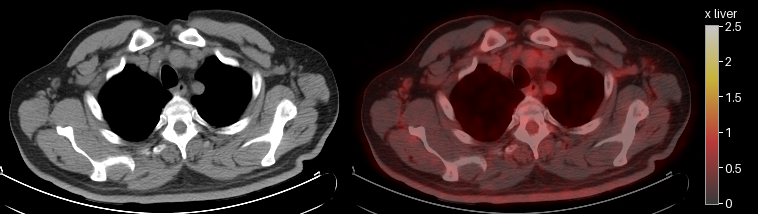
PET/CT with FDG, axial view; CT on the left, PET fused with CT on the right.
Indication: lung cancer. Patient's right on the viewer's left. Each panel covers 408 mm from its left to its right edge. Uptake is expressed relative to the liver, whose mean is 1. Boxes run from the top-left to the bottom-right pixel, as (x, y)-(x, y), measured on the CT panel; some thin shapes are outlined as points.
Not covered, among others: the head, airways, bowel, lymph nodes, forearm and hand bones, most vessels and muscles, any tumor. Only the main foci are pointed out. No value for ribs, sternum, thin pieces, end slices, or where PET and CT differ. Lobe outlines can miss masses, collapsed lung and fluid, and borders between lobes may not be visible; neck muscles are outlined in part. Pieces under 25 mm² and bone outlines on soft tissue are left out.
Thoracic level.
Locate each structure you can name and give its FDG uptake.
| Structure | Location | Uptake |
|---|---|---|
| left upper lobe | (191, 57)-(251, 125) | mean uptake 0.2 times the liver's |
| right upper lobe | (99, 65)-(170, 141) | mean uptake 0.2 times the liver's |
| left deep back muscles | (187, 137)-(211, 161) | mean uptake 0.4 times the liver's |
| right deep back muscles | (152, 142)-(179, 166) | mean uptake 0.4 times the liver's |
| left clavicle | (179, 29)-(204, 45) | mean uptake 0.5 times the liver's |
| right clavicle | (129, 30)-(152, 50) | mean uptake 0.5 times the liver's |
| left scapula | outline (284, 100) (291, 102) (296, 112) (282, 128) (273, 162) (263, 165) (262, 160) (269, 150) (269, 144) (265, 141) (246, 144) (270, 131) (277, 107) | mean uptake 0.3 times the liver's |
| right scapula | outline (67, 126) (72, 129) (76, 146) (94, 161) (101, 162) (110, 157) (123, 156) (132, 162) (132, 168) (125, 163) (115, 163) (106, 169) (103, 180) (93, 179) (94, 166) (91, 161) (78, 152) (66, 136) (57, 131) (58, 127) | mean uptake 0.4 times the liver's |
| vertebrae (parts of three levels) | (165, 97)-(191, 113) and outline (187, 113) (200, 130) (186, 142) (184, 158) (177, 144) (163, 134) (169, 116) and (153, 145)-(163, 152) | - |
| right ribs | (107, 58)-(124, 78) and (88, 97)-(101, 119) and (158, 114)-(165, 127) and (102, 130)-(119, 143) | - |
| left ribs | (216, 52)-(237, 66) and (252, 74)-(260, 97) and (192, 110)-(202, 122) and (220, 119)-(248, 134) | - |